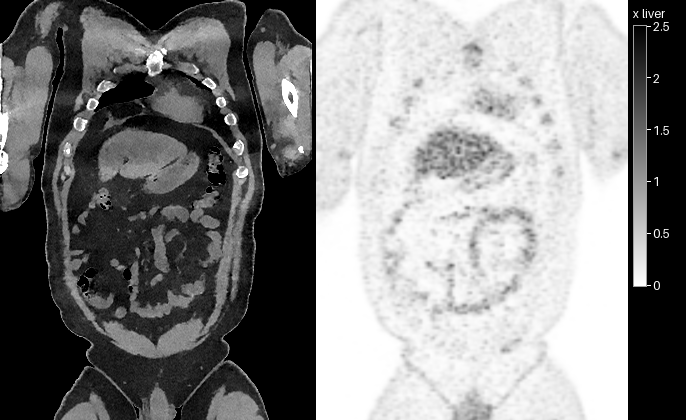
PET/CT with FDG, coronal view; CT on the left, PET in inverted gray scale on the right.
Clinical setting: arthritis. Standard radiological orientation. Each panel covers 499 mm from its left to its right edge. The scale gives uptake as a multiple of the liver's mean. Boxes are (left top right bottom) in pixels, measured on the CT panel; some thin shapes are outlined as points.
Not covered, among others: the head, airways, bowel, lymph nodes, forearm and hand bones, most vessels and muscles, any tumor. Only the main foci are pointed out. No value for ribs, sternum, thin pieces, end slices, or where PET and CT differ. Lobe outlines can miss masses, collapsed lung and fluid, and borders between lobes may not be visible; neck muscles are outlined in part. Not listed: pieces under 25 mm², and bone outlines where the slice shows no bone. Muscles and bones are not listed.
The plane lies in the front part of the trunk.
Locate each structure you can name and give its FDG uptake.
| Structure | Location | Uptake |
|---|---|---|
| liver | (93 126 186 180) | mean uptake on this slice 1.0 times the whole liver's mean |
| middle lobe of the right lung | (95 84 153 108) | about 0.1 x liver |
| upper lobe of the left lung | (190 76 207 86) | - |
| upper lobe of the right lung | (119 76 146 85) | - |
| stomach with its contents | (143 151 198 193) | about 0.5 x liver |
| right ventricle | (155 89 201 121) | about 0.7 x liver |